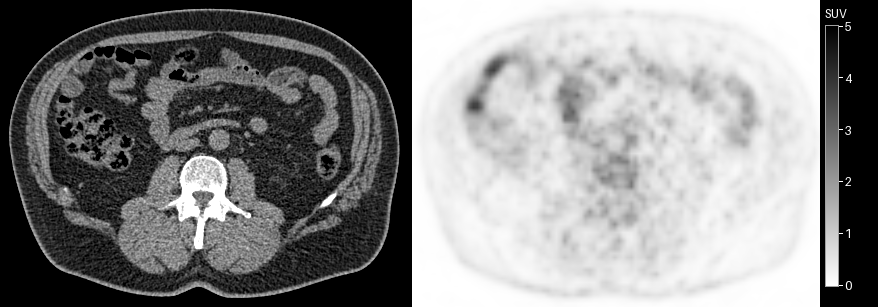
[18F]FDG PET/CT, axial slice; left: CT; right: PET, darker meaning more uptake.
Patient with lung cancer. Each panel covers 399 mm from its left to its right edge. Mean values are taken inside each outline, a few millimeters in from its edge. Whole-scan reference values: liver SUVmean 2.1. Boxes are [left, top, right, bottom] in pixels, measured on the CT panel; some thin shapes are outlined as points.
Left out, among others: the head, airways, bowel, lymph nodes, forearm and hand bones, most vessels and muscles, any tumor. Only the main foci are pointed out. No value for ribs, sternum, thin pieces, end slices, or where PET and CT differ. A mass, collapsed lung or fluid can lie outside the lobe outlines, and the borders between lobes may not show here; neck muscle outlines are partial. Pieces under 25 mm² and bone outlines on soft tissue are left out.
Abdominal level.
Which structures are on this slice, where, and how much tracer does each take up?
| Structure | Location | Uptake |
|---|---|---|
| aorta | [208, 129, 228, 150] | mean SUV 1.8, similar to the liver |
| IVC | [175, 138, 198, 150] | - |
| left paraspinal muscles | [208, 215, 276, 270] | mean SUV 0.7 |
| right paraspinal muscles | [122, 214, 191, 268] | mean SUV 0.7 |
| left psoas muscle | [228, 158, 254, 202] | mean SUV 0.7 |
| right psoas muscle | [149, 157, 179, 201] | mean SUV 0.8 |
| vertebrae (parts of two levels) | outline 200,155 216,158 221,163 225,172 224,196 250,216 228,210 224,219 219,219 219,209 209,204 214,192 201,188 191,192 194,202 185,209 184,218 179,219 176,207 166,207 182,194 182,171 186,163 and [186, 205, 198, 216] and [205, 206, 216, 216] and [194, 219, 202, 247] | mean SUV 1.8 |
| left rib | [322, 192, 336, 205] | - |